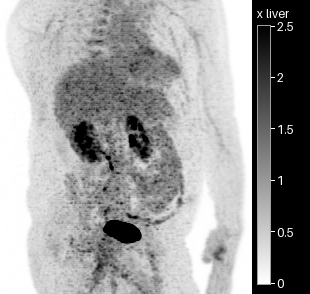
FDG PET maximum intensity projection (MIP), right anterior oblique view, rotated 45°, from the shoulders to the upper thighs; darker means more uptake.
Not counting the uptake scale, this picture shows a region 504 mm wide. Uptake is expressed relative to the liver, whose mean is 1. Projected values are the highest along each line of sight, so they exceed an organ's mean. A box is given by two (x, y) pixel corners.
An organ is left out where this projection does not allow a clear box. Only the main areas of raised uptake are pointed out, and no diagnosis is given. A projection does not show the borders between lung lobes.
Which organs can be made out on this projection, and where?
The heart is at (107, 37)-(179, 88), peak uptake 2.2 times the liver's mean. The liver is at (50, 52)-(173, 142), projected value about 1.4 x the liver's mean. Left kidney (120, 106)-(155, 163): peak over 2.5 x liver, where the scale ends. Right kidney, (66, 115)-(112, 166), peak over 2.5 x liver, where the scale ends. The urinary bladder is at (96, 213)-(143, 248), peak over 2.5 x liver, where the scale ends.